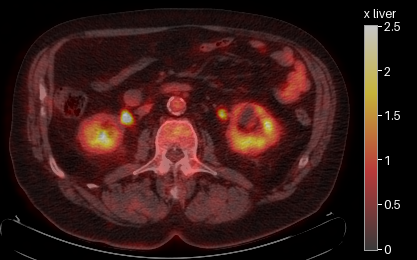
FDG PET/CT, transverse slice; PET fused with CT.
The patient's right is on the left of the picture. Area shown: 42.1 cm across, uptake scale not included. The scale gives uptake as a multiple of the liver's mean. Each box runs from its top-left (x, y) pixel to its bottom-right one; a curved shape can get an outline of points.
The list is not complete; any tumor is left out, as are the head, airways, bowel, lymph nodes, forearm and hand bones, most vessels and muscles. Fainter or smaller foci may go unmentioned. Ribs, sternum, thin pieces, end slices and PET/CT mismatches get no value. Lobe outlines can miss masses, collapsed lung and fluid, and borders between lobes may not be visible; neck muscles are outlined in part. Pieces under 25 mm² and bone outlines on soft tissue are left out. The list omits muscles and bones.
Abdomen.
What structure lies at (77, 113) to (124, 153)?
Right kidney, mean uptake 1.3 times the liver's.
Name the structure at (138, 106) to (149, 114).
Inferior vena cava.
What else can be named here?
Left kidney: (226, 102) to (279, 153); mean uptake 1.2 times the liver's
Aorta: (167, 97) to (185, 114); mean uptake 0.9 times the liver's
On PET there is increased uptake at (265, 122) to (270, 128), in or next to the left kidney (peak uptake 2.3 times the liver's mean). Increased uptake in or close to the right kidney lies at (98, 131) to (107, 142) and (122, 112) to (131, 122); brightest of these: peak above 2.5 times the liver's mean, the top of the scale.